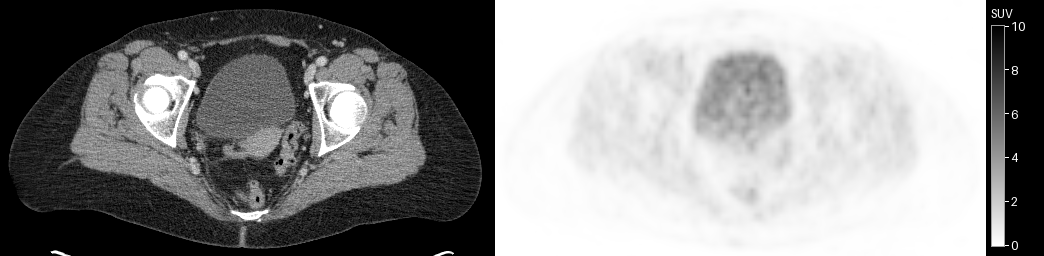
PET/CT with FDG, axial slice; CT on the left, PET in inverted gray scale on the right.
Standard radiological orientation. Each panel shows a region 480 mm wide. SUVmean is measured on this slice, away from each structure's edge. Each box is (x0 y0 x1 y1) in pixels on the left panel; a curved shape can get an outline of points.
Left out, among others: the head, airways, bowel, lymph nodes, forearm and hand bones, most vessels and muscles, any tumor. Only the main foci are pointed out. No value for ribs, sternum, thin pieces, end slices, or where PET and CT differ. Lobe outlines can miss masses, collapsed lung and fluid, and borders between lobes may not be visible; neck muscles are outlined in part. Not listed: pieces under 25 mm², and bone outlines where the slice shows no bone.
Pelvis.
| Structure | Location | Uptake |
|---|---|---|
| bladder | (197 54 294 137) | SUV up to 5.3 here |
| left external iliac or femoral artery | (317 56 327 65) | - |
| right external iliac or femoral artery | (178 51 187 59) | - |
| left external iliac or femoral vein | (304 63 316 81) | - |
| right external iliac or femoral vein | (188 59 199 75) | - |
| left gluteus maximus | outline 411,138 421,149 421,162 405,176 343,188 293,214 283,214 278,210 289,191 328,164 345,158 379,154 401,146 | mean SUV 0.8 |
| right gluteus maximus | outline 86,126 103,137 148,149 176,161 219,201 224,214 212,216 145,177 84,162 78,153 78,143 | mean SUV 0.9 |
| left gluteus medius | (372 89 410 150) | mean SUV 1.2 |
| right gluteus medius | (83 77 120 136) | mean SUV 1.1 |
| left gluteus minimus | outline 382,81 388,84 387,113 376,134 367,142 358,143 374,114 378,84 | mean SUV 1.2 |
| right gluteus minimus | outline 120,86 145,131 132,127 117,107 115,95 | mean SUV 1.1 |
| left iliopsoas muscle | (318 55 365 80) | mean SUV 1.3 |
| right iliopsoas muscle | (138 46 187 73) | mean SUV 1.3 |
| left iliac bone and acetabulum | (309 81 362 156) | mean SUV 1.1 |
| right iliac bone and acetabulum | (137 74 194 147) | mean SUV 1.0 |
| sacrum | (234 211 267 219) | - |
| left femur | (329 91 367 127) | mean SUV 0.6 |
| right femur | (143 87 168 111) | - |
Increased uptake in or close to the bladder lies at (218 58 247 101), (244 59 278 99) and (246 57 259 63); highest among them: SUV up to 5.3 here.